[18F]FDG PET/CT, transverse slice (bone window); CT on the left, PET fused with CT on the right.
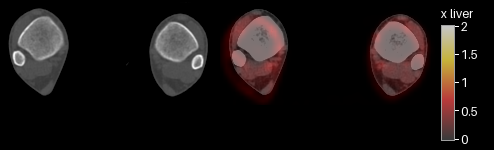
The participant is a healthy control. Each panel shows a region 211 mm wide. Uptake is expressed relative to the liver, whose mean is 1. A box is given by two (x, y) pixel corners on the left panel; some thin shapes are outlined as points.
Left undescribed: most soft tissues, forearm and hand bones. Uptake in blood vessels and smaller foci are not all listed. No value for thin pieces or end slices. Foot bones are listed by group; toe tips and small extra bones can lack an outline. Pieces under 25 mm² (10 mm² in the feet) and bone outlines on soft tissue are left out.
Lower legs.
Structures:
- Left fibula: (191, 53)-(203, 69)
- Right fibula: (12, 50)-(25, 66)
- Left tibia: (154, 21)-(198, 63); mean uptake 0.1 times the liver's
- Right tibia: (17, 16)-(64, 61); mean uptake 0.1 times the liver's